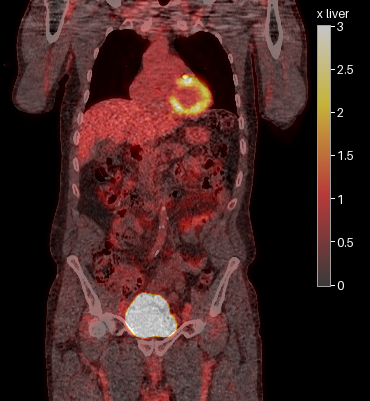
PET/CT with FDG, coronal slice; fused image.
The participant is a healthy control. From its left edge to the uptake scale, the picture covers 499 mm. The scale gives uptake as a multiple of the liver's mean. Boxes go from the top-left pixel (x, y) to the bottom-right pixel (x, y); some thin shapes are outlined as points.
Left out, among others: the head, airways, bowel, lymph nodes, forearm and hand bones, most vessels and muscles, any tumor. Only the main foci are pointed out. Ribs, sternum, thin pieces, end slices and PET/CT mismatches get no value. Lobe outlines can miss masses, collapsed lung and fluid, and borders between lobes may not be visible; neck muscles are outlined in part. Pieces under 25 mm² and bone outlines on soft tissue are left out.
The plane lies in the middle of the trunk.
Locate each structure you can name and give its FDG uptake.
[{"structure": "urinary bladder", "location": "(127, 307) to (168, 334)", "uptake": "peak above 3 times the liver's mean, the top of the scale"}, {"structure": "gallbladder", "location": "(94, 140) to (120, 163)", "uptake": "mean uptake 0.5 times the liver's"}, {"structure": "liver", "location": "(77, 100) to (181, 167)", "uptake": "here 1.0 times the whole liver's mean"}, {"structure": "left lower lobe", "location": "(213, 104) to (235, 113)"}, {"structure": "right lower lobe", "location": "(85, 107) to (89, 110)"}, {"structure": "right middle lobe", "location": "(86, 69) to (134, 106)", "uptake": "mean uptake 0.2 times the liver's"}, {"structure": "left upper lobe", "location": "(174, 34) to (235, 109)", "uptake": "mean uptake 0.2 times the liver's"}, {"structure": "right upper lobe", "location": "(93, 31) to (148, 72)", "uptake": "mean uptake 0.1 times the liver's"}, {"structure": "pancreas", "location": "(133, 148) to (162, 194) and (166, 143) to (188, 159)", "uptake": "mean uptake 0.6 times the liver's"}, {"structure": "stomach", "location": "(185, 127) to (209, 145) and (146, 146) to (151, 150)", "uptake": "mean uptake 0.8 times the liver's"}, {"structure": "left thyroid lobe", "location": "(165, 1) to (176, 9)"}, {"structure": "right thyroid lobe", "location": "(151, 0) to (161, 9)"}, {"structure": "myocardium", "location": "outline (183, 78) (198, 79) (209, 89) (211, 95) (210, 106) (198, 118) (183, 118) (172, 112) (169, 107) (166, 95) (170, 95) (177, 107) (185, 113) (198, 113) (204, 107) (206, 100) (204, 89) (192, 82) (190, 84) (177, 84) (177, 80)", "uptake": "mean uptake 1.9 times the liver's"}, {"structure": "right atrium", "location": "(129, 72) to (157, 107)", "uptake": "mean uptake 0.8 times the liver's"}, {"structure": "left ventricle", "location": "(167, 82) to (205, 112)", "uptake": "mean uptake 1.3 times the liver's"}, {"structure": "right ventricle", "location": "(148, 92) to (175, 116)", "uptake": "mean uptake 0.8 times the liver's"}, {"structure": "aorta", "location": "(142, 40) to (168, 90) and (157, 206) to (167, 243)", "uptake": "mean uptake 0.8 times the liver's"}, {"structure": "left external iliac artery", "location": "(185, 303) to (189, 306)"}, {"structure": "right common iliac artery", "location": "(148, 243) to (160, 258)"}, {"structure": "right external iliac artery", "location": "(121, 300) to (125, 303)"}, {"structure": "left external iliac or femoral vein", "location": "(182, 307) to (189, 320)"}, {"structure": "right external iliac vein", "location": "(121, 304) to (126, 315)"}, {"structure": "pulmonary artery", "location": "(165, 56) to (182, 74)", "uptake": "mean uptake 0.8 times the liver's"}, {"structure": "left gluteus medius", "location": "(232, 277) to (248, 320)", "uptake": "mean uptake 0.2 times the liver's"}, {"structure": "right gluteus medius", "location": "(54, 280) to (71, 327)", "uptake": "mean uptake 0.3 times the liver's"}, {"structure": "left gluteus minimus", "location": "(224, 278) to (237, 322)", "uptake": "mean uptake 0.2 times the liver's"}, {"structure": "right gluteus minimus", "location": "(70, 269) to (82, 317)", "uptake": "mean uptake 0.3 times the liver's"}, {"structure": "left iliopsoas", "location": "outline (222, 269) (224, 269) (222, 279) (217, 285) (207, 311) (203, 317) (192, 315) (190, 311) (191, 291) (195, 290) (199, 294) (203, 293) (213, 284) and (204, 334) to (224, 356)", "uptake": "mean uptake 0.3 times the liver's"}, {"structure": "right iliopsoas", "location": "(87, 275) to (118, 312) and (82, 341) to (100, 359)", "uptake": "mean uptake 0.3 times the liver's"}, {"structure": "left acetabulum and pubic bone", "location": "outline (191, 319) (199, 319) (203, 323) (199, 333) (189, 337) (181, 334) (171, 342) (161, 356) (158, 356) (155, 353) (155, 341) (170, 337) (183, 322)", "uptake": "mean uptake 0.4 times the liver's"}, {"structure": "left ilium", "location": "outline (232, 256) (238, 259) (238, 262) (234, 270) (229, 274) (219, 312) (213, 317) (209, 314) (210, 307)", "uptake": "mean uptake 0.3 times the liver's"}, {"structure": "right ilium, acetabulum and superior pubic ramus", "location": "outline (71, 255) (76, 256) (76, 261) (79, 263) (83, 276) (97, 297) (101, 312) (109, 312) (120, 316) (133, 336) (128, 333) (117, 334) (116, 336) (110, 333) (106, 323) (100, 320) (97, 315) (91, 314) (80, 278) (66, 261) (68, 256)", "uptake": "mean uptake 0.4 times the liver's"}, {"structure": "right hip bone", "location": "(136, 340) to (152, 356)", "uptake": "mean uptake 0.4 times the liver's"}, {"structure": "left clavicle", "location": "(176, 19) to (187, 30) and (204, 0) to (215, 3)"}, {"structure": "right clavicle", "location": "(141, 18) to (151, 31) and (107, 0) to (119, 6)", "uptake": "mean uptake 0.4 times the liver's"}, {"structure": "right femur", "location": "(88, 318) to (106, 337)", "uptake": "mean uptake 0.2 times the liver's"}, {"structure": "left humerus", "location": "(264, 0) to (282, 59)", "uptake": "mean uptake 0.2 times the liver's"}, {"structure": "right humerus", "location": "(44, 0) to (69, 41)", "uptake": "mean uptake 0.1 times the liver's"}, {"structure": "right ribs", "location": "(121, 20) to (131, 28) and (106, 28) to (111, 34) and (94, 48) to (97, 58) and (87, 70) to (91, 81) and (83, 89) to (88, 101) and (77, 113) to (81, 123) and (73, 132) to (79, 144) and (73, 158) to (76, 169) and (72, 184) to (78, 195)"}, {"structure": "left ribs", "location": "(193, 20) to (203, 31) and (216, 34) to (220, 41) and (228, 54) to (231, 62) and (232, 75) to (236, 84) and (235, 95) to (239, 106) and (238, 117) to (243, 128) and (240, 139) to (245, 153) and (236, 171) to (241, 185) and (228, 199) to (235, 208)"}]
On PET there is increased uptake at (125, 293) to (176, 337), in or next to the urinary bladder (peak above 3 times the liver's mean, the top of the scale). The bladder's area of uptake on PET is larger than its outline on the CT.